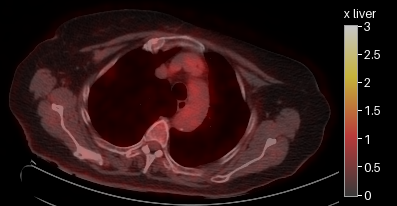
[18F]FDG PET/CT, axial slice; fused image.
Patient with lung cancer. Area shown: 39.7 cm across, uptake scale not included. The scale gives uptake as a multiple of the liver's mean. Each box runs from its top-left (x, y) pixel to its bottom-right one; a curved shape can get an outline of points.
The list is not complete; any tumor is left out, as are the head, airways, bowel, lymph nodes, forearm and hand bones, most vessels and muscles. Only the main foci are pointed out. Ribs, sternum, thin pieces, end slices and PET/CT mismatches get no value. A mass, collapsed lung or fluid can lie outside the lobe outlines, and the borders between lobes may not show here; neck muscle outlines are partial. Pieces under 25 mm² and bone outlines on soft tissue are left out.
Thoracic level.
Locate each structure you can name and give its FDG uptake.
Anatomy and uptake:
Left lower lobe: (170, 136) to (200, 166)
Left upper lobe: (171, 55) to (247, 163); mean uptake 0.2 times the liver's
Right upper lobe: (89, 55) to (174, 145) and (163, 50) to (174, 58); mean uptake 0.2 times the liver's
Aorta: (174, 81) to (208, 130); mean uptake 0.8 times the liver's
Left deep back muscles: (151, 160) to (170, 175)
Right deep back muscles: (122, 155) to (144, 169); mean uptake 0.3 times the liver's
Left scapula: outline (269, 138) (274, 139) (275, 142) (265, 149) (261, 157) (238, 169) (224, 181) (216, 181) (212, 178) (216, 175) (225, 175) (257, 158) (262, 153)
Right scapula: outline (52, 104) (62, 107) (64, 126) (81, 145) (99, 153) (101, 162) (89, 157) (80, 158) (74, 154) (75, 144) (63, 128) (60, 115) (52, 108)
Sternum: (164, 35) to (203, 51)
Vertebrae (parts of two levels): (146, 120) to (168, 146) and (142, 145) to (148, 152) and (127, 150) to (139, 157) and (154, 150) to (161, 155) and (143, 152) to (159, 172) and (164, 161) to (169, 168); mean uptake 0.7 times the liver's
Right ribs: (98, 60) to (115, 77) and (83, 87) to (88, 100) and (82, 109) to (89, 124) and outline (143, 138) (144, 142) (140, 146) (123, 154) (107, 149) (97, 142) (97, 139) (100, 139) (115, 146) (131, 147)
Left ribs: (236, 71) to (244, 98) and (247, 116) to (254, 133) and (221, 146) to (237, 163) and outline (165, 149) (175, 163) (181, 167) (194, 169) (198, 174) (183, 173) (174, 170) (175, 167) (168, 161) (165, 155)